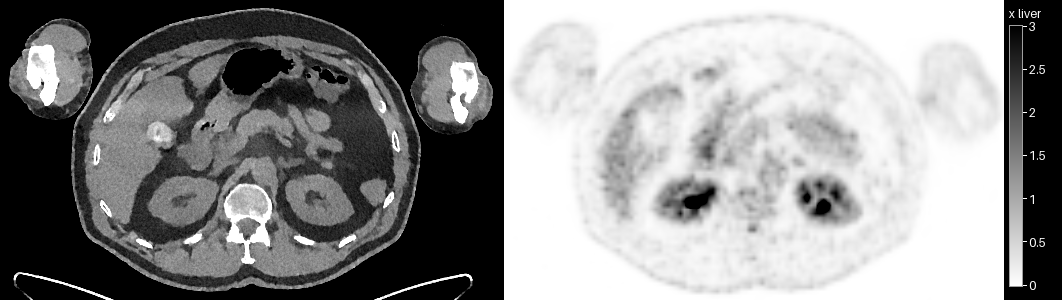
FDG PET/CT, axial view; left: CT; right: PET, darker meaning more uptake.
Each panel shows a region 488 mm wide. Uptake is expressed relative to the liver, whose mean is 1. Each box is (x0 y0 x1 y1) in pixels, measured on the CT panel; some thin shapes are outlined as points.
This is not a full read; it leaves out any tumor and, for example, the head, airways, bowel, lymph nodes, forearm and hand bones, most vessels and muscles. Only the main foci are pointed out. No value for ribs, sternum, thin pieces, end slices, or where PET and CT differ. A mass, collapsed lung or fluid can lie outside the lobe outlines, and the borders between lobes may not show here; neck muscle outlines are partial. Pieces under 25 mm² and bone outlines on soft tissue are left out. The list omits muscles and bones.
Abdominal level.
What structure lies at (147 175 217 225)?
Right kidney, mean uptake 1.9 times the liver's.
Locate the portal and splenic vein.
At (227 135 249 151) and (272 132 289 145).
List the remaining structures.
Right adrenal gland: (210 170 219 174)
Left adrenal gland: (286 158 302 168)
Aorta: (252 157 275 180); mean uptake 0.8 times the liver's
Left kidney: (286 175 354 225); mean uptake 1.7 times the liver's
Liver: (98 77 189 222) and (189 54 226 83); mean uptake on this slice 0.9 times the whole liver's mean
Stomach: (201 46 300 123); mean uptake 0.2 times the liver's
Pancreas: (230 110 291 139); mean uptake 0.6 times the liver's
Gallbladder: (143 110 160 128) and (160 126 166 131)
Inferior vena cava: (214 155 234 169)
Increased uptake in or close to the left kidney lies at (297 184 307 203), (308 198 326 216) and (326 186 336 201); brightest of these: peak above 3 times the liver's mean, the top of the scale. On PET there is increased uptake at (173 210 178 216) and (175 186 211 214), in or next to the right kidney (brightest of these: peak above 3 times the liver's mean, the top of the scale).